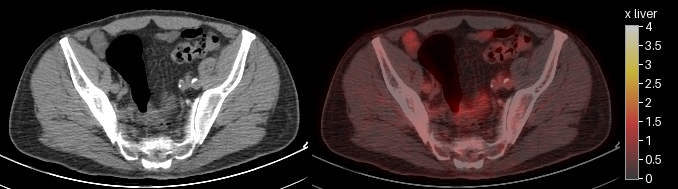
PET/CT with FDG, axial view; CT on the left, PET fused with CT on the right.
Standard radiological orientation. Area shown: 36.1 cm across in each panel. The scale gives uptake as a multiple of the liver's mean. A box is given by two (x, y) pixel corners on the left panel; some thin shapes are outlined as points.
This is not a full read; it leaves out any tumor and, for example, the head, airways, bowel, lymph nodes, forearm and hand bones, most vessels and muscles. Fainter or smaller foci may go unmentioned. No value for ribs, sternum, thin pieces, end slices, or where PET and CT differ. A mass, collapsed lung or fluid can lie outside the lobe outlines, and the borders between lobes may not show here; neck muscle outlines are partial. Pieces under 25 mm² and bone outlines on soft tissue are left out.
The slice passes through the pelvis.
Anatomy and uptake:
Left iliac artery: (192, 78)-(199, 87)
Right iliac artery: (111, 84)-(117, 90)
Left iliac vein: (185, 77)-(193, 87)
Left gluteus maximus: (193, 115)-(264, 165); about 0.3 x liver
Right gluteus maximus: (39, 114)-(122, 167); about 0.3 x liver
Left gluteus medius: (220, 51)-(276, 122); about 0.3 x liver
Right gluteus medius: (33, 54)-(91, 124); about 0.4 x liver
Left gluteus minimus: outline (252, 43) (257, 45) (259, 52) (251, 81) (242, 91) (230, 97) (231, 91) (242, 77); about 0.2 x liver
Right gluteus minimus: outline (57, 48) (61, 51) (71, 82) (85, 103) (85, 109) (69, 97) (62, 84) (54, 59)
Left iliopsoas muscle: (198, 37)-(241, 88); about 0.2 x liver
Right iliopsoas muscle: (72, 44)-(110, 90); about 0.4 x liver
Left iliac bone: outline (243, 31) (253, 34) (254, 38) (247, 50) (241, 77) (223, 99) (206, 135) (199, 143) (195, 133) (199, 100) (206, 91) (219, 86) (231, 73) (242, 48); about 0.5 x liver
Right iliac bone: outline (63, 38) (67, 39) (83, 73) (105, 95) (111, 107) (116, 130) (116, 139) (113, 141) (74, 85) (60, 43); about 0.4 x liver
Sacrum: outline (195, 102) (195, 143) (188, 156) (176, 158) (170, 153) (167, 167) (146, 167) (142, 161) (145, 155) (143, 151) (138, 150) (135, 159) (128, 159) (121, 152) (117, 142) (119, 135) (125, 142) (133, 145) (161, 138) (176, 144) (182, 143) (186, 138) (186, 127); about 0.5 x liver